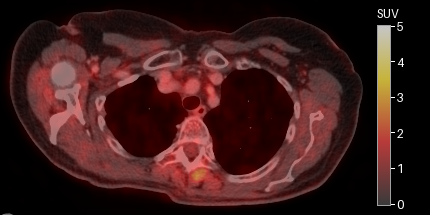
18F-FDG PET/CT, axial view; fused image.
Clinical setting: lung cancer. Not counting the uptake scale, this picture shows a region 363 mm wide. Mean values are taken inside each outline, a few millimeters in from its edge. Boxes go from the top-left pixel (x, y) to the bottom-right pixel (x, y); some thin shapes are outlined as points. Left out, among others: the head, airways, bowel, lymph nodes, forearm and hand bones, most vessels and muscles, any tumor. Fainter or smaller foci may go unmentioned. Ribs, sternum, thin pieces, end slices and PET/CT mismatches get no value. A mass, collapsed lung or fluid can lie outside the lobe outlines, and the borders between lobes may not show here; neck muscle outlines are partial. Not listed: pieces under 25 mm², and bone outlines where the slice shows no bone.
Thoracic level.
The left lower lobe is at (221, 162) to (249, 174). Left upper lobe, (204, 70) to (293, 171), SUVmean 0.5. Right upper lobe, (106, 76) to (185, 155), SUVmean 0.6. Left deep back muscles (190, 169) to (219, 188): SUVmean 1.8. Right deep back muscles, (155, 164) to (182, 183), SUVmean 1.4. The left clavicle is at (205, 50) to (227, 68), SUVmean 0.6. Right clavicle (142, 52) to (178, 69): SUVmean 0.6. Right humerus (50, 61) to (77, 88): SUVmean 0.5. Left scapula: outline (317, 111) (322, 114) (322, 118) (315, 120) (312, 123) (312, 145) (306, 154) (292, 167) (292, 179) (282, 181) (273, 186) (271, 185) (268, 189) (270, 182) (282, 179) (289, 171) (293, 162) (304, 154) (311, 138) (309, 116) (311, 113). The right scapula is at (49, 84) to (85, 143), SUVmean 0.9. The vertebrae (parts of two levels) are at (178, 118) to (208, 143) and (160, 147) to (217, 171), SUVmean 1.5. Right ribs: (118, 75) to (137, 86) and (96, 96) to (105, 109) and (98, 116) to (103, 129) and (107, 139) to (128, 157) and (157, 142) to (177, 159). Left ribs: (237, 59) to (259, 69) and (277, 76) to (291, 91) and (294, 102) to (299, 118) and (286, 125) to (294, 141) and (207, 143) to (213, 162) and outline (275, 158) (277, 158) (276, 164) (254, 180) (231, 181) (228, 178) (230, 175) (248, 175).